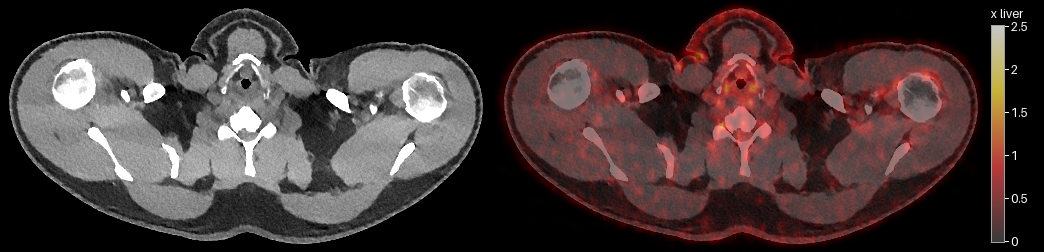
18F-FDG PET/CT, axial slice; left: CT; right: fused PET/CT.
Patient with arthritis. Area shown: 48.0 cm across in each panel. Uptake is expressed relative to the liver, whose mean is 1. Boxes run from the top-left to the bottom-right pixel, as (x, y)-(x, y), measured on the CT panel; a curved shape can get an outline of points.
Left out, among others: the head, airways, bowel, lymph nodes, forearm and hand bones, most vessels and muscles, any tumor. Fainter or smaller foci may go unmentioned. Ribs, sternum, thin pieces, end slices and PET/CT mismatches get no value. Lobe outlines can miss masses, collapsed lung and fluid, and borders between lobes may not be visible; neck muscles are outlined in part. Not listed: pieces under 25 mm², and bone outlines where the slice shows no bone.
Level of the middle cervical spine.
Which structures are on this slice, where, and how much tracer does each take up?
Left deep back muscles (part) (257, 141)-(281, 180): mean uptake 0.2 times the liver's. Right deep back muscles (part), (214, 146)-(239, 176), mean uptake 0.3 times the liver's. The left clavicle is at (324, 87)-(346, 107). The right clavicle is at (146, 82)-(166, 99). Left humerus (402, 71)-(447, 124): mean uptake 0.1 times the liver's. Right humerus (52, 57)-(96, 110): mean uptake 0.1 times the liver's. Left scapula at outline (381, 85) (384, 87) (384, 93) (378, 100) (381, 112) (400, 117) (406, 125) (369, 122) (365, 119) (373, 93) and (388, 143)-(414, 178). Right scapula, (90, 85)-(133, 116) and outline (94, 126) (102, 131) (120, 164) (136, 180) (136, 185) (120, 178) (117, 162) (112, 154) (89, 135) (90, 128) and (160, 143)-(177, 178), mean uptake 0.5 times the liver's. Cervical vertebrae (parts of two levels), (233, 108)-(258, 130) and outline (230, 119) (242, 128) (234, 133) (244, 143) (254, 142) (263, 128) (275, 126) (274, 135) (255, 146) (252, 153) (254, 175) (244, 172) (246, 154) (238, 142) (218, 136) (221, 126) (233, 130) and (250, 120)-(262, 130), mean uptake 0.6 times the liver's.